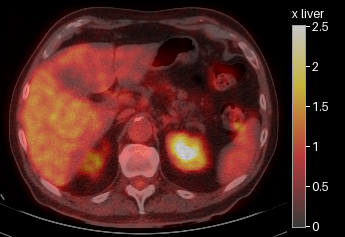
PET/CT with FDG, axial slice; PET fused with CT.
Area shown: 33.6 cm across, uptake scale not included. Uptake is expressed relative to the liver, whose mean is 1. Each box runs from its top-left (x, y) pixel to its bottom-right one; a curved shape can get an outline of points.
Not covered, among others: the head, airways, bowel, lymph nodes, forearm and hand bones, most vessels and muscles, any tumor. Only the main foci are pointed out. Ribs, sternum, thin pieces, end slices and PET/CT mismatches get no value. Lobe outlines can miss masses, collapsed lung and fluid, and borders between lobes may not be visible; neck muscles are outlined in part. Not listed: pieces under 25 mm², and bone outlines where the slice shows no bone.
Abdominal level.
| Structure | Location | Uptake |
|---|---|---|
| left adrenal | (160, 115) to (177, 127) | - |
| left kidney | (165, 133) to (204, 170) | about 2.1 x liver |
| liver | (24, 42) to (159, 184) and (125, 98) to (133, 102) | mean uptake on this slice 1.0 times the whole liver's mean |
| pancreas | (173, 91) to (202, 123) | - |
| spleen | (216, 117) to (259, 183) | about 0.8 x liver |
| stomach with its contents | (150, 35) to (199, 69) | about 0.2 x liver |
| aorta | (128, 117) to (151, 141) | about 0.8 x liver |
| IVC | (118, 108) to (133, 118) | - |
| portal or splenic vein | (98, 96) to (123, 107) and (169, 108) to (178, 116) | - |
| left paraspinal muscles | (146, 194) to (196, 214) | about 0.4 x liver |
| right paraspinal muscles | (92, 195) to (135, 213) | about 0.4 x liver |
| vertebrae (parts of two levels) | (120, 144) to (157, 175) and (122, 166) to (150, 176) and (149, 185) to (154, 189) and (128, 188) to (152, 213) | - |
| right ribs | (23, 84) to (28, 98) and (19, 130) to (25, 149) and (41, 179) to (59, 195) and (92, 193) to (108, 202) | - |
| left ribs | (247, 52) to (257, 67) and (260, 94) to (265, 109) and (261, 130) to (267, 144) and (225, 175) to (245, 190) and (177, 191) to (194, 197) | - |
Increased uptake in or close to the left kidney lies at (174, 139) to (197, 160); peak above the display maximum of 2.5 x liver.